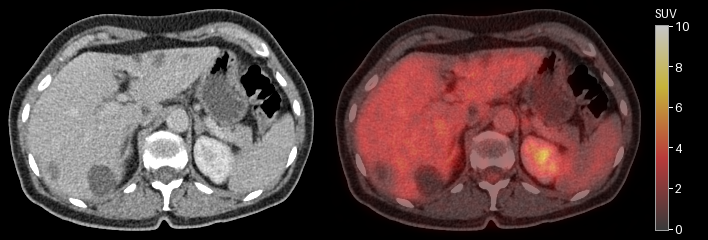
PET/CT with FDG, axial view; left: CT; right: fused PET/CT.
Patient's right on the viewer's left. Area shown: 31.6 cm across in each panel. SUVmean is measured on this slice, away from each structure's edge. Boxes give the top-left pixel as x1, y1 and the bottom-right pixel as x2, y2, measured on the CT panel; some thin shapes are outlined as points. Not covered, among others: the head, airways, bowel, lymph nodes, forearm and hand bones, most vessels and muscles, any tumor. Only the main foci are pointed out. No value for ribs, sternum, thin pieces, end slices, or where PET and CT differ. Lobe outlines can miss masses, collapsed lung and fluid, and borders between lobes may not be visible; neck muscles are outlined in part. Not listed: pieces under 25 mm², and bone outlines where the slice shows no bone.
Abdomen.
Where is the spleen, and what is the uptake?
At x1=228 y1=114 x2=294 y2=193; SUVmean 2.1, below the liver.
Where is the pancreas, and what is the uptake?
At x1=219 y1=123 x2=252 y2=147; SUVmean 1.6, below the liver.
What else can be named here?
Right ribs: x1=39 y1=76 x2=50 y2=88 and x1=22 y1=105 x2=29 y2=119 and x1=28 y1=154 x2=38 y2=175 and x1=124 y1=185 x2=134 y2=192 and x1=70 y1=199 x2=84 y2=205
Right adrenal gland: x1=127 y1=126 x2=135 y2=145
Stomach: x1=198 y1=49 x2=247 y2=124; SUVmean 1.4, below the liver
Right kidney: x1=125 y1=146 x2=130 y2=156
Left kidney: x1=194 y1=136 x2=234 y2=182; SUVmean 4.2, above the liver
Liver: x1=28 y1=46 x2=220 y2=199; SUVmean 3.1
Right deep back muscles: x1=101 y1=188 x2=160 y2=215; SUVmean 0.8
Vertebrae (parts of two levels): x1=147 y1=131 x2=177 y2=139 and x1=144 y1=153 x2=186 y2=167 and x1=153 y1=180 x2=180 y2=209
Left ribs: x1=258 y1=45 x2=267 y2=55 and x1=276 y1=73 x2=284 y2=84 and x1=293 y1=100 x2=298 y2=113 and x1=287 y1=146 x2=295 y2=165 and x1=196 y1=183 x2=212 y2=192 and x1=245 y1=190 x2=261 y2=199
Portal and splenic vein: x1=102 y1=94 x2=127 y2=113 and x1=205 y1=117 x2=232 y2=139
Left deep back muscles: x1=173 y1=186 x2=229 y2=215; SUVmean 0.8
Inferior vena cava: x1=131 y1=114 x2=150 y2=125
Aorta: x1=167 y1=109 x2=187 y2=132; SUVmean 2.4, below the liver
Left adrenal gland: x1=194 y1=116 x2=210 y2=133
Increased uptake in or close to the left kidney lies at x1=207 y1=148 x2=222 y2=165; peak SUV 6.6 in this picture.